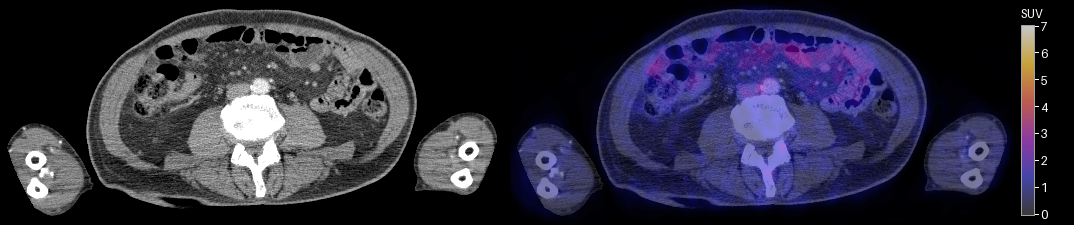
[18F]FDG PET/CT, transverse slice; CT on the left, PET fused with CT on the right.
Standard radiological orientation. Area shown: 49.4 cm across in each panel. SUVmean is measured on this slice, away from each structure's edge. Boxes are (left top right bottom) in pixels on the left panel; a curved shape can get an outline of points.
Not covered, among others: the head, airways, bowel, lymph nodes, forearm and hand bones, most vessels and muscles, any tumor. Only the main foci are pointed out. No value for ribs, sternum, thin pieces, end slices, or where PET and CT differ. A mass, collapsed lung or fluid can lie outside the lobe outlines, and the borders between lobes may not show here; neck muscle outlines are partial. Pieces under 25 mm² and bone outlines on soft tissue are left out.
The slice passes through the abdomen.
[{"structure": "aorta", "location": "(252 77 269 93)"}, {"structure": "IVC", "location": "(227 84 249 98)"}, {"structure": "left paraspinal muscles", "location": "(267 154 325 195)", "uptake": "mean SUV 0.8"}, {"structure": "right paraspinal muscles", "location": "(190 165 252 198)", "uptake": "mean SUV 0.9"}, {"structure": "left psoas muscle", "location": "(283 105 322 146)", "uptake": "mean SUV 0.8"}, {"structure": "right psoas muscle", "location": "(189 108 222 155)", "uptake": "mean SUV 0.8"}, {"structure": "vertebrae (parts of two levels)", "location": "(221 96 283 138) and (264 140 280 161) and (230 144 243 163) and outline 244,151 252,157 252,163 258,168 258,157 264,151 271,156 272,163 262,169 258,168 265,187 263,195 256,193 252,170 245,164 239,164 239,157", "uptake": "mean SUV 1.4"}]